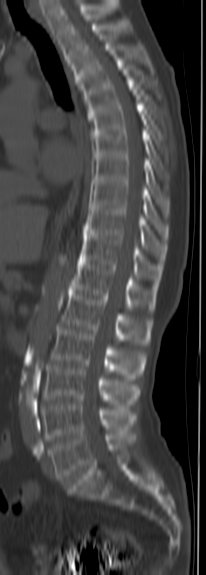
CT, side view through the middle of the spine, bone window.
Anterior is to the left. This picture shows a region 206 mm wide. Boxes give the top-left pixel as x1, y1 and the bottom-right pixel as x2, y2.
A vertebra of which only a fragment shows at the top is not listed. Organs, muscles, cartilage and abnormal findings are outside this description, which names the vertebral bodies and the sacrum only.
The C7 vertebra is at x1=41 y1=0 x2=60 y2=14 (only partly shown). The T1 vertebra is at x1=50 y1=14 x2=70 y2=35. T2 at x1=61 y1=35 x2=83 y2=54. T3: x1=71 y1=53 x2=95 y2=76. T4: x1=80 y1=70 x2=108 y2=94. The T5 vertebra is at x1=85 y1=88 x2=116 y2=114. T6: x1=94 y1=110 x2=124 y2=134. T7 at x1=96 y1=135 x2=127 y2=154. T8 at x1=95 y1=159 x2=128 y2=179. T9 at x1=90 y1=185 x2=127 y2=209. The T10 vertebra is at x1=87 y1=208 x2=123 y2=234. The T11 vertebra is at x1=82 y1=235 x2=117 y2=264. The T12 vertebra is at x1=73 y1=265 x2=110 y2=294. L1: x1=64 y1=295 x2=104 y2=329. L2: x1=51 y1=330 x2=93 y2=359. L3: x1=44 y1=365 x2=84 y2=399. The L4 vertebra is at x1=42 y1=405 x2=83 y2=436. L5: x1=51 y1=440 x2=93 y2=475. Sacrum and coccyx at x1=68 y1=455 x2=180 y2=549.